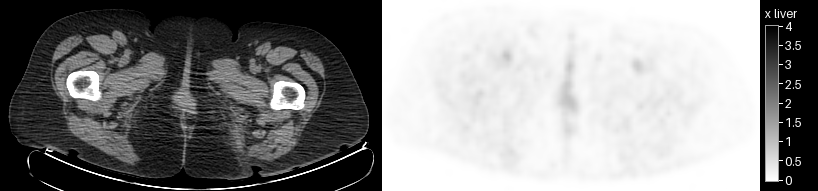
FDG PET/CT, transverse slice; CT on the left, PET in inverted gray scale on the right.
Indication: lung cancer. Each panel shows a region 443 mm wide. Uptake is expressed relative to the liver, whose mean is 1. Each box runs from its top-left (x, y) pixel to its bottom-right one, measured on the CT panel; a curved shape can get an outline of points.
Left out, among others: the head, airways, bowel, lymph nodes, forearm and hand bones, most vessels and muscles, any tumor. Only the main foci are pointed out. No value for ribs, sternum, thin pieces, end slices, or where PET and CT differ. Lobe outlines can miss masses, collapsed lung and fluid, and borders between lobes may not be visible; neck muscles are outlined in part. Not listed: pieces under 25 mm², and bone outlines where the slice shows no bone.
Level of the upper thighs, below the pelvic bones.
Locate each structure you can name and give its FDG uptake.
Left gluteus maximus (251, 123) to (299, 159): mean uptake 0.2 times the liver's. The right gluteus maximus is at (67, 115) to (134, 160), mean uptake 0.3 times the liver's. Left femur (270, 81) to (305, 109): mean uptake 0.3 times the liver's. The right femur is at (66, 71) to (100, 100), mean uptake 0.3 times the liver's.